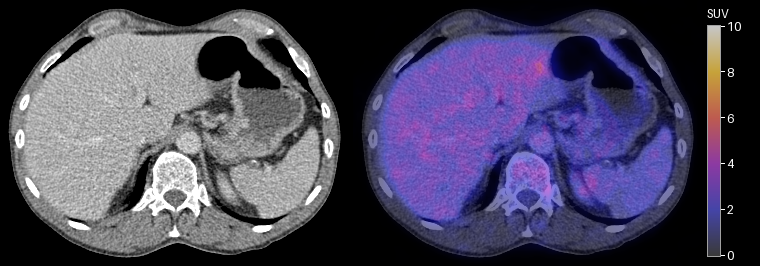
PET/CT with FDG, axial slice; left: CT; right: fused PET/CT.
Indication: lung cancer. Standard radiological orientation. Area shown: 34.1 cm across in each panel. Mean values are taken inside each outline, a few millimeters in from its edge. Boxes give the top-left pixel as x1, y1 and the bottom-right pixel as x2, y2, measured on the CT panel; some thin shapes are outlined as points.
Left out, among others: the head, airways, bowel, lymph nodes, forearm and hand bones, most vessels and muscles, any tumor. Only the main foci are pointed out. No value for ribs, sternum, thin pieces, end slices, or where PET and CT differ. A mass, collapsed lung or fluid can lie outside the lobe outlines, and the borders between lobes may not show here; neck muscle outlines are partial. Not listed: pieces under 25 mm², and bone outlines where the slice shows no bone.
Lower chest and upper abdomen.
Right adrenal: x1=134 y1=149 x2=138 y2=165. Left kidney: x1=217 y1=176 x2=235 y2=199. Liver, x1=25 y1=34 x2=216 y2=219, mean SUV 2.7. Lower lobe of the left lung: x1=270 y1=45 x2=307 y2=87. The lower lobe of the right lung is at x1=131 y1=166 x2=144 y2=204 and x1=60 y1=40 x2=85 y2=59 and x1=66 y1=215 x2=101 y2=215. Upper lobe of the left lung: x1=265 y1=40 x2=286 y2=50. Spleen, x1=230 y1=128 x2=319 y2=218, mean SUV 2.1. Aorta x1=176 y1=131 x2=199 y2=153: mean SUV 2.6. The IVC is at x1=136 y1=132 x2=158 y2=145. Portal or splenic vein: x1=134 y1=76 x2=146 y2=105. The left paraspinal muscles are at x1=180 y1=213 x2=252 y2=244, mean SUV 0.8. The right paraspinal muscles are at x1=96 y1=213 x2=169 y2=245, mean SUV 0.7. The vertebrae (parts of two levels) are at x1=150 y1=152 x2=199 y2=215 and x1=171 y1=228 x2=178 y2=235, mean SUV 2.7. Right ribs at x1=42 y1=56 x2=56 y2=70 and x1=20 y1=94 x2=29 y2=108 and x1=16 y1=129 x2=22 y2=147 and x1=25 y1=177 x2=38 y2=196 and x1=131 y1=189 x2=153 y2=210 and x1=68 y1=220 x2=87 y2=228. The left ribs are at x1=299 y1=60 x2=309 y2=75 and x1=322 y1=103 x2=329 y2=116 and x1=325 y1=139 x2=332 y2=156 and x1=307 y1=186 x2=319 y2=202 and x1=198 y1=186 x2=209 y2=204 and x1=254 y1=225 x2=270 y2=232.